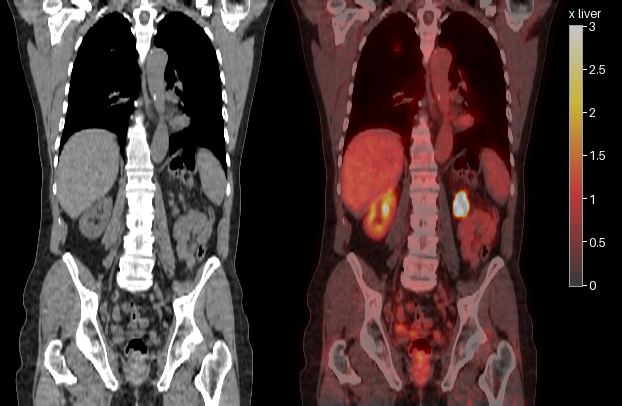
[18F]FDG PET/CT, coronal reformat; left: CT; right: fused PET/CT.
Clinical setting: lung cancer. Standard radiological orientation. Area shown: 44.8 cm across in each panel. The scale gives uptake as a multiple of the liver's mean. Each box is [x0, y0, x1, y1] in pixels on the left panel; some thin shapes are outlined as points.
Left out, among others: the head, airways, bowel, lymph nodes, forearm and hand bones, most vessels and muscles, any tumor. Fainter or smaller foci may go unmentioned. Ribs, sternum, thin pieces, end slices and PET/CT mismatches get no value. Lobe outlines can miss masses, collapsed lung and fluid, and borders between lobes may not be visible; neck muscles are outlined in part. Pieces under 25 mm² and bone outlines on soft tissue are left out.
The plane lies in the middle of the trunk.
Anatomy and uptake:
Right kidney: [78, 197, 111, 239]; mean uptake 1.4 times the liver's
Liver: [57, 128, 120, 218]; here 1.1 times the whole liver's mean
Left lower lobe: [164, 56, 226, 171]; mean uptake 0.2 times the liver's
Right lower lobe: [60, 59, 140, 149]; mean uptake 0.3 times the liver's
Left upper lobe: [155, 12, 218, 77]; mean uptake 0.2 times the liver's
Right upper lobe: [72, 12, 137, 74]; mean uptake 0.2 times the liver's
Spleen: [196, 147, 225, 205]; mean uptake 0.7 times the liver's
Myocardium: [174, 116, 187, 127]
Aorta: [147, 47, 167, 111] and [151, 116, 168, 165]; mean uptake 0.7 times the liver's
Left iliac vein: [154, 284, 161, 299]
Pulmonary artery: [179, 81, 181, 86]
Left deep back muscles: [150, 0, 162, 8]
Right deep back muscles: [125, 0, 138, 8]
Left gluteus medius: [205, 269, 231, 339]; mean uptake 0.3 times the liver's
Right gluteus medius: [41, 259, 70, 343]; mean uptake 0.3 times the liver's
Left gluteus minimus: [194, 294, 212, 339]
Right gluteus minimus: [70, 290, 80, 333]
Left psoas: [155, 187, 173, 271]; mean uptake 0.2 times the liver's
Left iliopsoas: [176, 272, 201, 296]
Right psoas: [103, 181, 124, 261]; mean uptake 0.3 times the liver's
Right iliacus: [77, 262, 96, 289]
Left ilium, acetabulum and ischium: outline 212,256 218,259 219,264 199,290 193,306 193,321 201,334 201,339 191,347 187,358 176,365 167,389 158,389 158,381 166,368 167,353 177,324 174,311 175,300 179,300 180,297 187,297 188,294 192,293 192,290 202,280 205,265; mean uptake 0.3 times the liver's
Right ilium, acetabulum and ischium: outline 65,253 69,253 72,256 80,283 87,290 91,290 92,294 95,294 96,327 105,347 108,368 117,384 116,389 110,389 109,386 106,386 91,359 87,358 78,346 76,334 81,321 81,297 64,261 63,256; mean uptake 0.3 times the liver's
Sacrum: [118, 278, 151, 289]; mean uptake 0.6 times the liver's
Left clavicle: [196, 0, 207, 8]
Right clavicle: [72, 0, 90, 11]
Left femur: [195, 340, 231, 405] and [188, 344, 198, 352]; mean uptake 0.2 times the liver's
Right femur: [45, 340, 74, 383]; mean uptake 0.2 times the liver's
Left humerus: [221, 0, 249, 21]; mean uptake 0.1 times the liver's
Right humerus: [43, 0, 59, 18]
Left scapula: outline 206,3 207,6 212,6 213,9 222,9 223,15 227,19 236,19 238,24 235,30 228,30 227,27 224,27 216,11 213,11 212,15 202,15 202,6 205,6; mean uptake 0.3 times the liver's
Right scapula: [48, 0, 84, 46]; mean uptake 0.3 times the liver's
Vertebrae (parts of 13 levels): [141, 0, 148, 5] and [134, 6, 155, 15] and [133, 12, 155, 30] and [136, 31, 151, 46] and [137, 47, 148, 58] and [133, 119, 143, 130] and [128, 134, 147, 149] and [125, 150, 152, 168] and [126, 172, 154, 190] and [126, 191, 152, 211] and [127, 212, 152, 233] and [124, 234, 153, 255] and [119, 256, 153, 277]; mean uptake 0.7 times the liver's
Right ribs: [98, 9, 103, 15] and [125, 12, 127, 18] and [132, 28, 134, 33] and [75, 37, 81, 49] and [68, 62, 71, 74] and [65, 84, 68, 96] and [63, 103, 66, 111] and [59, 119, 64, 130] and [55, 137, 59, 149] and [54, 156, 56, 168] and [53, 184, 55, 193]
Left ribs: [157, 16, 161, 18] and [205, 28, 212, 40] and [216, 50, 221, 61] and [221, 72, 224, 83] and [222, 91, 226, 102] and [222, 109, 226, 121] and [224, 128, 228, 143] and [226, 156, 229, 165] and [226, 184, 229, 196]
On PET there is increased uptake at [87, 212, 88, 218] and [98, 203, 104, 214], in or next to the right kidney (brightest of these: peak above 3 times the liver's mean, the top of the scale).
Further areas of uptake in the abdomen or pelvis: [169, 191, 184, 214]; peak above 3 times the liver's mean, the top of the scale.